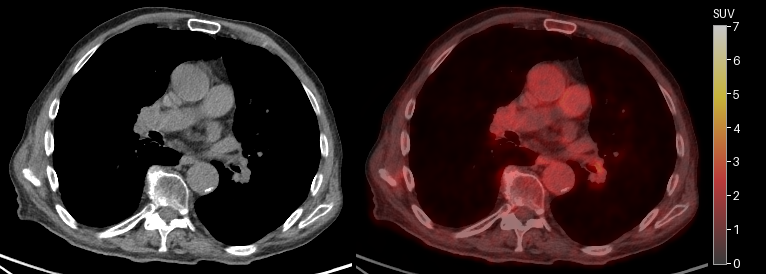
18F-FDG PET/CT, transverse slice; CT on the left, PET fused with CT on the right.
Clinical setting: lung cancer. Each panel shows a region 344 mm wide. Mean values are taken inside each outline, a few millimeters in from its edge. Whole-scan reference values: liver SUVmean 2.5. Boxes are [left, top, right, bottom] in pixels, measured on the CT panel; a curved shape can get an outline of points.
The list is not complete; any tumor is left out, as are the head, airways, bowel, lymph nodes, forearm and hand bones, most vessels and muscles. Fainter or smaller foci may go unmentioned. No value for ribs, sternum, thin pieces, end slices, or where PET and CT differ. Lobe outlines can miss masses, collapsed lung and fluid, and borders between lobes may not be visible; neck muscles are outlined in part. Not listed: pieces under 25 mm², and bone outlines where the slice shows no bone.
Chest.
Left lower lobe, [195, 162, 308, 244], SUVmean about 0.5, well below the liver. Right lower lobe, [53, 128, 179, 225], SUVmean about 0.4, well below the liver. The right middle lobe is at [55, 79, 139, 135], SUVmean about 0.3, well below the liver. Left upper lobe [218, 37, 319, 190]: SUVmean about 0.5, well below the liver. Right upper lobe, [73, 25, 220, 108], SUVmean about 0.3, well below the liver. Aorta [172, 63, 208, 101] and [187, 162, 219, 193]: SUVmean about 2.0, below the liver. The pulmonary artery is at [141, 84, 233, 131] and [243, 168, 248, 175], SUVmean about 2.0, below the liver. Left deep back muscles [169, 231, 207, 251]: SUVmean about 0.9. The right deep back muscles are at [118, 231, 159, 248], SUVmean about 1.0. The left scapula is at [299, 204, 331, 226]. Right scapula at [23, 169, 39, 185]. Sternum: [188, 19, 220, 33]. Vertebrae (parts of two levels) [150, 172, 187, 213] and [145, 214, 163, 228] and [151, 221, 185, 250]: SUVmean about 1.6. The right ribs are at [73, 48, 95, 73] and [49, 100, 58, 119] and [45, 133, 53, 155] and [48, 168, 57, 191] and [57, 206, 75, 228] and outline 148,206 150,207 149,214 127,230 102,236 102,233 125,222. The left ribs are at [305, 88, 319, 113] and [320, 136, 327, 156] and [311, 175, 321, 194] and [283, 210, 301, 231] and [186, 217, 193, 229] and [226, 246, 254, 254].